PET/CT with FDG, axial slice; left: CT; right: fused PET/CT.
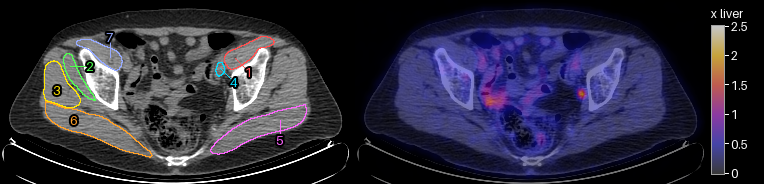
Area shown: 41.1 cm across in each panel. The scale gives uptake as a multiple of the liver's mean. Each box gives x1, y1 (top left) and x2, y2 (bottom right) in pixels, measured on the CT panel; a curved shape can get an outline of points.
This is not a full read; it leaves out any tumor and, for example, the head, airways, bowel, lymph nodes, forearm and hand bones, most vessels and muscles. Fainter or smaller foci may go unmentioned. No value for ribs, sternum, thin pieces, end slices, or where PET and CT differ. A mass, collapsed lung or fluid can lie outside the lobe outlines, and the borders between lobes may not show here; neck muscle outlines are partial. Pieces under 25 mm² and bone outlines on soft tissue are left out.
The slice passes through the pelvis.
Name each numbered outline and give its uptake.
1: left iliopsoas, mean uptake 0.3 times the liver's
2: right gluteus minimus, mean uptake 0.3 times the liver's
3: right gluteus medius, mean uptake 0.3 times the liver's
4: left external iliac vein
5: left gluteus maximus, mean uptake 0.2 times the liver's
6: right gluteus maximus, mean uptake 0.3 times the liver's
7: right iliopsoas, mean uptake 0.4 times the liver's
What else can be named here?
Left external iliac artery: x1=218 y1=54 x2=222 y2=61
Right external iliac artery: x1=123 y1=53 x2=128 y2=60
Right external iliac vein: x1=123 y1=60 x2=131 y2=72
Left gluteus medius: x1=255 y1=57 x2=305 y2=111; mean uptake 0.3 times the liver's
Left gluteus minimus: outline 277,53 284,58 281,76 266,98 253,106; mean uptake 0.3 times the liver's
Left ilium and acetabulum: x1=232 y1=48 x2=268 y2=110; mean uptake 0.4 times the liver's
Right ilium: x1=79 y1=49 x2=118 y2=109; mean uptake 0.5 times the liver's
Coccyx or lowest sacrum: outline 200,149 202,151 188,158 185,164 168,164 167,160 155,156 155,154 158,154 166,157 182,157 195,154